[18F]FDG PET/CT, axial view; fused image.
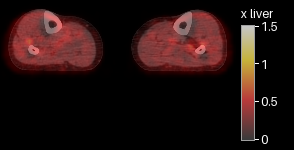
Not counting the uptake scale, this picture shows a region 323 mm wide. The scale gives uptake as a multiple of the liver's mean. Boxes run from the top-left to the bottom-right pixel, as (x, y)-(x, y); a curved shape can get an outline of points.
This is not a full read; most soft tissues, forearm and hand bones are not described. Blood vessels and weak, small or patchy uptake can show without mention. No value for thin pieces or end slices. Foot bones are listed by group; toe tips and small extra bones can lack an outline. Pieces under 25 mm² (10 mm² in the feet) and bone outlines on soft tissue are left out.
The slice passes through the lower legs.
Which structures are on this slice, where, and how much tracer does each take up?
[{"structure": "left fibula", "location": "(195, 45)-(204, 54)"}, {"structure": "right fibula", "location": "(28, 45)-(38, 54)"}, {"structure": "left tibia", "location": "(173, 12)-(191, 34)", "uptake": "about 0.2 x liver"}, {"structure": "right tibia", "location": "(44, 11)-(61, 33)", "uptake": "about 0.2 x liver"}]